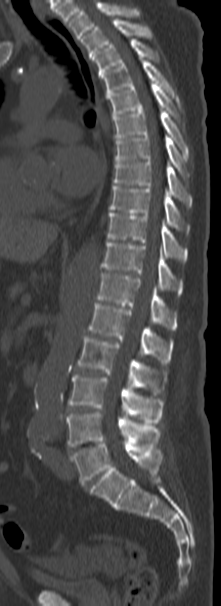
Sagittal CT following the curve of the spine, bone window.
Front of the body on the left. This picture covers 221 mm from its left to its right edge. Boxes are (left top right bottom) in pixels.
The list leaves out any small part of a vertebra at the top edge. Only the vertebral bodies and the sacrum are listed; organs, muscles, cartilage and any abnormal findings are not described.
The vertebral bodies shown are:
- C7: (57 1 75 18) (only partly shown)
- T1: (70 15 91 34)
- T2: (82 30 105 51)
- T3: (94 48 119 70)
- T4: (104 67 130 89)
- T5: (111 90 138 113)
- T6: (114 112 146 137)
- T7: (117 138 150 161)
- T8: (116 165 151 185)
- T9: (113 189 150 212)
- T10: (109 216 146 239)
- T11: (106 243 146 269)
- T12: (100 274 138 302)
- L1: (91 306 130 335)
- L2: (80 339 116 369)
- L3: (69 377 107 405)
- L4: (67 414 102 445)
- L5: (74 445 109 479)
- Sacrum and coccyx: (89 465 194 587)